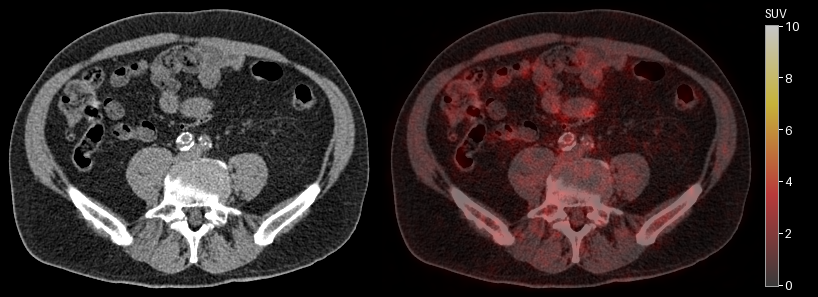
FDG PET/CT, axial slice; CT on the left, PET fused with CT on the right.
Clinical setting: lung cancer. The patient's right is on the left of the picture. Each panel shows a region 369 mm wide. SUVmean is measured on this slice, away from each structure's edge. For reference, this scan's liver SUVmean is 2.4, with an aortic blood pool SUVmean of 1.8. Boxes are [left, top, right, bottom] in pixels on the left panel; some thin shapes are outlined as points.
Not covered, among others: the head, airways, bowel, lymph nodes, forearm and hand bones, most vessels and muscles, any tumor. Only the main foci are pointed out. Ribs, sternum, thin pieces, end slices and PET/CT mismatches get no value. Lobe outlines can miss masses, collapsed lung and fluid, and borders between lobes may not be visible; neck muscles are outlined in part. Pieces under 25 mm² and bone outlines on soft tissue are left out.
Lower abdomen, at the iliac crests.
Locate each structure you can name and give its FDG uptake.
Left common iliac artery: [198, 134, 212, 150]. The right common iliac artery is at [176, 133, 194, 150], SUVmean about 2.2, similar to the liver. Left common iliac vein at [189, 146, 201, 158]. Right common iliac vein at [175, 153, 189, 162]. Left deep back muscles [202, 231, 254, 270]: SUVmean about 0.9. The right deep back muscles are at [133, 226, 188, 270], SUVmean about 1.0. The right gluteus medius is at [76, 214, 104, 236]. The left psoas is at [232, 154, 264, 196], SUVmean about 1.2. The right psoas is at [129, 148, 171, 199], SUVmean about 1.2. Left ilium, outline 315,182 318,182 318,193 314,201 282,225 268,244 256,244 255,234 261,223 297,199, SUVmean about 1.5. The right ilium is at outline 68,185 120,220 132,237 131,242 118,244 104,228 85,218 68,195, SUVmean about 1.4. Vertebra, [145, 177, 240, 222] and outline 176,222 186,222 193,233 202,225 207,223 212,225 198,239 195,261 190,261 192,248 187,237 172,227, SUVmean about 1.8.